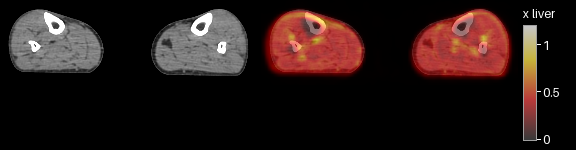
[18F]FDG PET/CT, transverse slice; CT on the left, PET fused with CT on the right.
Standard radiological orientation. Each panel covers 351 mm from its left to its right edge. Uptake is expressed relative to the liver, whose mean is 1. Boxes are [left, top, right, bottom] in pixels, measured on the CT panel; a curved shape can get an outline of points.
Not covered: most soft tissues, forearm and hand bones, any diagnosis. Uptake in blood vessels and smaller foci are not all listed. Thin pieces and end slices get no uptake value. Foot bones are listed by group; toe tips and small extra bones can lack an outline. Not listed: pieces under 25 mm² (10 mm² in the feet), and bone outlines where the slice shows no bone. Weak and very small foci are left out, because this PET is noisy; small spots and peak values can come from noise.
Lower legs.
Structures:
Left fibula: [217, 41, 225, 53]
Right fibula: [29, 40, 39, 51]
Left tibia: [191, 13, 212, 35]; mean uptake 0.2 times the liver's
Right tibia: [44, 12, 64, 34]; mean uptake 0.3 times the liver's